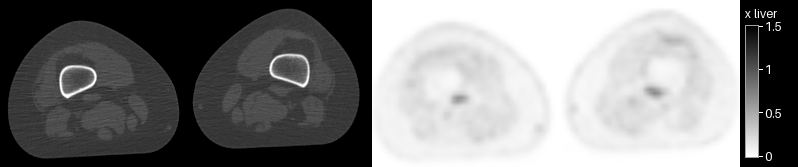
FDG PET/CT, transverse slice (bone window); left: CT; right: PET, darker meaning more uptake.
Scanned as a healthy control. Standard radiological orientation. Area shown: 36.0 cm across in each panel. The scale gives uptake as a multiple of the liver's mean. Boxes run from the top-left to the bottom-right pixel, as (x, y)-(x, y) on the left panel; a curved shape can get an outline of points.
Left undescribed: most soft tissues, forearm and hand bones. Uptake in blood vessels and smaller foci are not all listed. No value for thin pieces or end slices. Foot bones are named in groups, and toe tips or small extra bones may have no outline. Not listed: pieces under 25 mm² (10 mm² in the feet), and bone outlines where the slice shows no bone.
Thighs.
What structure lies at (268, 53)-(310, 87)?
Left femur, mean uptake 0.1 times the liver's.
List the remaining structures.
Right femur: (59, 64)-(97, 98); mean uptake 0.1 times the liver's